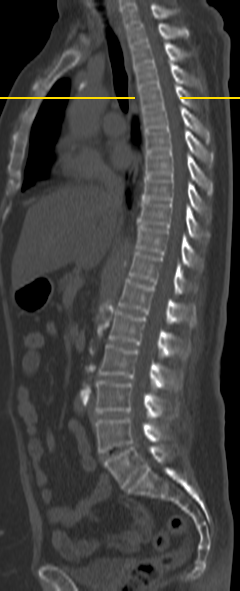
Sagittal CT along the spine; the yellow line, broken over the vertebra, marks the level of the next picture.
The line runs through the body of T5.
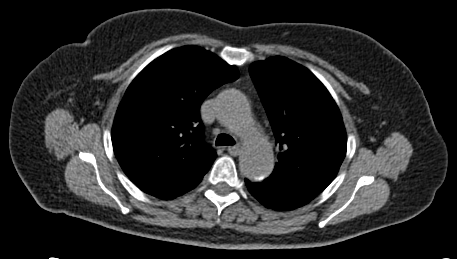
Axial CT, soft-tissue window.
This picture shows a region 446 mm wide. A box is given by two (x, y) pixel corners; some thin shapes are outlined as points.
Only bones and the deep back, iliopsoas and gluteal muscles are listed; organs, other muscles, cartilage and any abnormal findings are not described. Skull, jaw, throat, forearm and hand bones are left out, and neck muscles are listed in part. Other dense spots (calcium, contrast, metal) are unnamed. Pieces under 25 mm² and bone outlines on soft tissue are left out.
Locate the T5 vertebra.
At (210, 157)-(237, 185) and (204, 191)-(238, 213).
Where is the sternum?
At (221, 46)-(249, 64).
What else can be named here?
Right deep back muscles: (186, 198)-(215, 220)
Right scapula: outline (82, 152) (93, 155) (100, 181) (127, 209) (126, 212) (123, 212) (119, 204) (100, 186) (94, 167) (89, 162) (81, 159) (80, 153)
Right 5th rib: (118, 174)-(149, 202)
Left deep back muscles: (224, 203)-(255, 223)
Left scapula: (320, 176)-(373, 226)
Left 3rd rib: (313, 72)-(339, 105)
Right 4th rib: (104, 132)-(112, 160)
Left 6th rib: (239, 184)-(245, 196)
Left 4th rib: (347, 137)-(354, 157)
Left 5th rib: (318, 175)-(343, 203)
Right 3rd rib: (129, 46)-(171, 82)